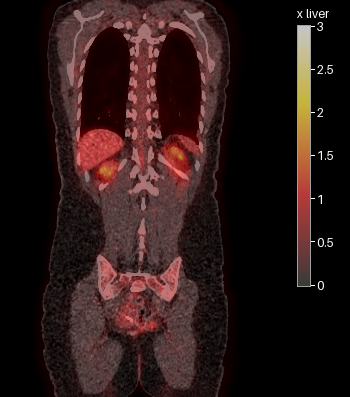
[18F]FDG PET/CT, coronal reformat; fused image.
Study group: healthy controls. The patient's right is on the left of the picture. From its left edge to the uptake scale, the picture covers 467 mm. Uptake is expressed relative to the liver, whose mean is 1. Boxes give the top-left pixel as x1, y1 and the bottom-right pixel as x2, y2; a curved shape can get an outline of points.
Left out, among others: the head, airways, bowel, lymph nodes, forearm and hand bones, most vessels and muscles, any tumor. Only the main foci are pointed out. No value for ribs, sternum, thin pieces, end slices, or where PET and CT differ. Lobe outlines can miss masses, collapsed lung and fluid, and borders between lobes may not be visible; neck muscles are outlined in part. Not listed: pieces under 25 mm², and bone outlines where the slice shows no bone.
The plane lies in the back part of the trunk.
| Structure | Location | Uptake |
|---|---|---|
| right kidney | x1=99 y1=163 x2=112 y2=175 | - |
| liver | x1=81 y1=130 x2=121 y2=169 | here 1.0 times the whole liver's mean |
| lower lobe of the left lung | x1=155 y1=40 x2=200 y2=141 | about 0.3 x liver |
| lower lobe of the right lung | x1=80 y1=48 x2=128 y2=138 | about 0.2 x liver |
| upper lobe of the left lung | outline 176,31 182,32 189,40 194,52 177,41 166,39 172,32 | - |
| upper lobe of the right lung | x1=85 y1=29 x2=126 y2=69 | about 0.2 x liver |
| spleen | x1=180 y1=138 x2=194 y2=151 | - |
| left paraspinal muscles | x1=143 y1=176 x2=181 y2=271 and x1=147 y1=10 x2=162 y2=34 | about 0.2 x liver |
| right paraspinal muscles | x1=102 y1=180 x2=140 y2=270 and x1=123 y1=10 x2=141 y2=33 | about 0.2 x liver |
| left gluteus maximus | x1=155 y1=280 x2=195 y2=386 | about 0.2 x liver |
| right gluteus maximus | x1=72 y1=277 x2=120 y2=392 | about 0.2 x liver |
| left gluteus medius | x1=180 y1=270 x2=185 y2=279 | - |
| right gluteus medius | x1=90 y1=267 x2=95 y2=279 | - |
| left iliac bone | x1=161 y1=256 x2=181 y2=299 | about 0.7 x liver |
| right iliac bone | x1=97 y1=255 x2=115 y2=299 | about 0.7 x liver |
| sacrum | outline 138,270 141,274 146,272 149,275 154,275 157,282 164,286 162,298 153,289 149,288 145,277 141,274 140,276 139,274 131,276 129,282 123,285 113,298 110,286 116,280 119,280 121,274 137,272 and x1=130 y1=280 x2=145 y2=291 | about 0.7 x liver |
| left scapula | outline 185,10 188,13 202,13 197,21 197,25 204,35 207,53 213,62 210,72 208,71 204,38 199,33 194,22 188,18 | - |
| right scapula | outline 74,10 78,10 83,18 91,18 101,12 101,14 97,18 85,21 76,35 71,84 68,77 67,64 72,59 74,38 80,28 80,23 74,15 | - |
| vertebrae (parts of 15 levels) | x1=143 y1=15 x2=145 y2=18 and x1=126 y1=22 x2=131 y2=28 and x1=159 y1=22 x2=162 y2=27 and x1=137 y1=23 x2=150 y2=34 and x1=130 y1=34 x2=158 y2=43 and x1=135 y1=45 x2=137 y2=56 and x1=149 y1=47 x2=151 y2=56 and x1=135 y1=64 x2=136 y2=71 and x1=147 y1=81 x2=148 y2=87 and x1=134 y1=95 x2=136 y2=103 and x1=147 y1=95 x2=148 y2=102 and x1=132 y1=108 x2=136 y2=119 and x1=147 y1=108 x2=150 y2=119 and x1=132 y1=127 x2=136 y2=138 and x1=148 y1=127 x2=152 y2=137 and x1=132 y1=148 x2=137 y2=162 and x1=148 y1=148 x2=152 y2=160 and x1=130 y1=166 x2=134 y2=178 and outline 149,168 152,168 158,176 155,179 148,175 145,179 146,182 150,183 152,188 151,194 146,188 140,188 138,191 134,191 135,185 138,185 140,182 139,174 140,176 145,176 149,173 and x1=153 y1=188 x2=157 y2=195 and x1=141 y1=198 x2=145 y2=208 and x1=138 y1=218 x2=144 y2=232 and x1=139 y1=236 x2=143 y2=247 and x1=139 y1=252 x2=142 y2=260 | - |
| right ribs | x1=113 y1=22 x2=122 y2=27 and x1=124 y1=34 x2=130 y2=40 and x1=84 y1=38 x2=92 y2=52 and x1=129 y1=47 x2=134 y2=55 and x1=79 y1=60 x2=84 y2=71 and x1=130 y1=62 x2=134 y2=71 and x1=78 y1=76 x2=81 y2=87 and x1=129 y1=76 x2=133 y2=85 and x1=128 y1=91 x2=132 y2=100 and x1=77 y1=92 x2=80 y2=103 and x1=77 y1=108 x2=79 y2=119 and x1=126 y1=110 x2=131 y2=116 and x1=76 y1=127 x2=79 y2=140 and x1=125 y1=129 x2=129 y2=135 and x1=76 y1=152 x2=78 y2=165 and x1=119 y1=160 x2=125 y2=169 and x1=85 y1=171 x2=87 y2=181 and x1=99 y1=185 x2=106 y2=189 | - |
| left ribs | x1=170 y1=22 x2=193 y2=36 and x1=157 y1=35 x2=164 y2=41 and x1=152 y1=48 x2=157 y2=56 and x1=198 y1=53 x2=201 y2=62 and x1=151 y1=63 x2=155 y2=71 and x1=200 y1=72 x2=204 y2=83 and x1=149 y1=76 x2=154 y2=85 and x1=201 y1=91 x2=204 y2=100 and x1=150 y1=92 x2=155 y2=100 and x1=200 y1=105 x2=203 y2=115 and x1=152 y1=111 x2=157 y2=118 and x1=199 y1=122 x2=202 y2=132 and x1=154 y1=130 x2=160 y2=137 and x1=199 y1=142 x2=201 y2=151 and x1=158 y1=155 x2=159 y2=160 and x1=161 y1=155 x2=167 y2=165 and x1=196 y1=161 x2=198 y2=170 and x1=177 y1=171 x2=187 y2=178 | - |